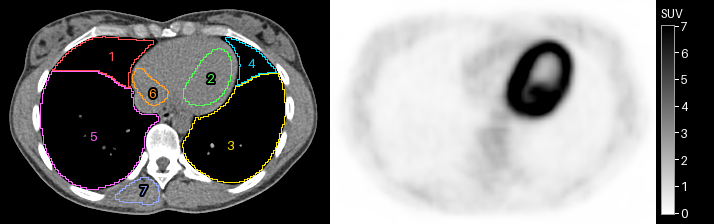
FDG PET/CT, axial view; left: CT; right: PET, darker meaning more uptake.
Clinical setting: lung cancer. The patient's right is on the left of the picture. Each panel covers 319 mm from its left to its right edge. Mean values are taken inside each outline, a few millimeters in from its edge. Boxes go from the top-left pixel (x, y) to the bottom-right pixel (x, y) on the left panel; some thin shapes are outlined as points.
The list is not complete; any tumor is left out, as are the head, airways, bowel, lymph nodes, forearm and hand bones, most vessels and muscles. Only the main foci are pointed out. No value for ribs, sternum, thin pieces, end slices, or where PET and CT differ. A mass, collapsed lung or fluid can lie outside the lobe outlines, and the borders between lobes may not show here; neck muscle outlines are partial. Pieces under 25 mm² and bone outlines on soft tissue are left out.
Thoracic level.
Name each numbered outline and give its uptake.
1: middle lobe of the right lung, mean SUV 0.4
2: left ventricle, mean SUV 4.7
3: lower lobe of the left lung, mean SUV 0.5
4: upper lobe of the left lung, mean SUV 0.8
5: lower lobe of the right lung, mean SUV 0.4
6: right atrium, mean SUV 1.2
7: right paraspinal muscles, mean SUV 0.8
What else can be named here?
Heart muscle: outline (212, 42) (222, 42) (233, 49) (238, 59) (238, 78) (224, 104) (211, 112) (194, 115) (175, 102) (172, 89) (182, 69); above the display maximum of SUV 7
Right ventricle: (143, 39) to (211, 90); mean SUV 1.6
Aorta: (172, 116) to (190, 133); mean SUV 1.3
IVC: (134, 94) to (161, 113)
Left paraspinal muscles: (168, 177) to (219, 202); mean SUV 0.6
Vertebrae (parts of two levels): (146, 125) to (179, 169) and (148, 170) to (176, 187); mean SUV 2.0
Right ribs: (65, 29) to (94, 50) and (38, 73) to (47, 92) and (34, 106) to (39, 130) and (38, 145) to (51, 169) and (128, 153) to (147, 179) and (72, 186) to (104, 199)
Left ribs: (226, 29) to (259, 48) and (277, 66) to (288, 84) and (286, 99) to (293, 119) and (276, 133) to (285, 156) and (178, 154) to (209, 181) and (228, 173) to (262, 192)